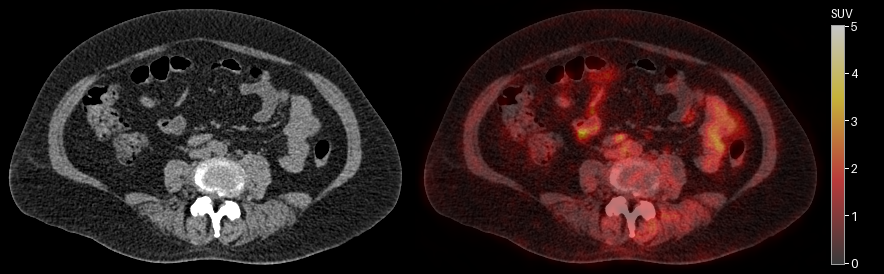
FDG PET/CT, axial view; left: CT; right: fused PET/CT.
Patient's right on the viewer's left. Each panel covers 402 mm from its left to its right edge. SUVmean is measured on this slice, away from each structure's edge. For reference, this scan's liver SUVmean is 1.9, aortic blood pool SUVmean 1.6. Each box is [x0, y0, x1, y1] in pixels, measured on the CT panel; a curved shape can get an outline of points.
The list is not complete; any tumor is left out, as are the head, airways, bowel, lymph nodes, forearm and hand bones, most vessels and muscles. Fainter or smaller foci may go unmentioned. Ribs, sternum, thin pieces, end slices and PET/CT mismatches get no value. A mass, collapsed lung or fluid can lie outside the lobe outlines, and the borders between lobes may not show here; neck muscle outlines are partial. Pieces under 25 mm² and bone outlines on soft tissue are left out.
Abdomen.
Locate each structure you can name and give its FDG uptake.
On this slice:
Left common iliac artery: [219, 146, 226, 154]
Right common iliac artery: [208, 141, 217, 149]
Inferior vena cava: [195, 150, 207, 157]
Left deep back muscles: [224, 206, 289, 243]; SUVmean 1.4
Right deep back muscles: [144, 207, 209, 242]; SUVmean 0.9
Left psoas: [244, 155, 269, 195]; SUVmean 1.2
Right psoas: [165, 159, 192, 189]; SUVmean 0.9
Vertebrae (parts of two levels): [196, 175, 200, 183] and [191, 196, 209, 215] and outline 204,201 207,201 215,213 224,206 234,210 234,218 226,214 221,216 218,221 220,227 218,235 215,235 211,216 207,212 201,214 198,211 199,204 and [227, 201, 240, 217]